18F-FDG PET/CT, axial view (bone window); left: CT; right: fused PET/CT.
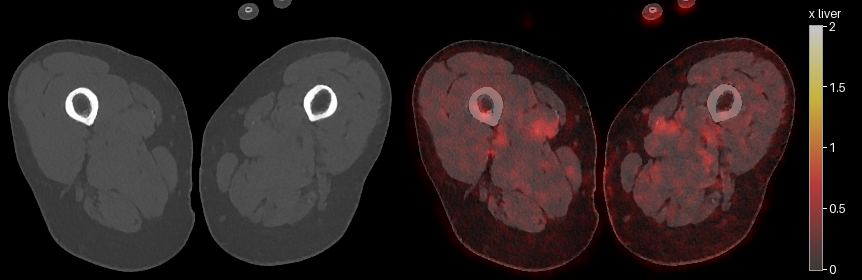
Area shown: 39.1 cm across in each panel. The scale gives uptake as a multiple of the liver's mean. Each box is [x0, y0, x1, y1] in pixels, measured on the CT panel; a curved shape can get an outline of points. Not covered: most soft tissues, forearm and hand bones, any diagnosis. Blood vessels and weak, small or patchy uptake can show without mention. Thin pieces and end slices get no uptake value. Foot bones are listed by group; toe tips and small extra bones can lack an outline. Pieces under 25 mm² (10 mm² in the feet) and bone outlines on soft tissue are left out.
Thigh level.
[{"structure": "left femur", "location": "[303, 83, 338, 120]", "uptake": "about 0.2 x liver"}, {"structure": "right femur", "location": "[64, 86, 99, 125]", "uptake": "about 0.3 x liver"}]